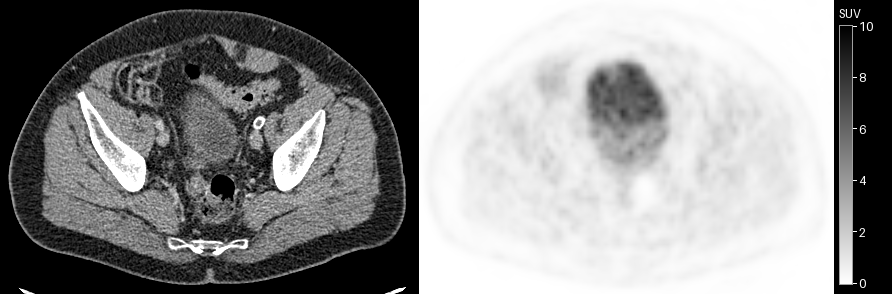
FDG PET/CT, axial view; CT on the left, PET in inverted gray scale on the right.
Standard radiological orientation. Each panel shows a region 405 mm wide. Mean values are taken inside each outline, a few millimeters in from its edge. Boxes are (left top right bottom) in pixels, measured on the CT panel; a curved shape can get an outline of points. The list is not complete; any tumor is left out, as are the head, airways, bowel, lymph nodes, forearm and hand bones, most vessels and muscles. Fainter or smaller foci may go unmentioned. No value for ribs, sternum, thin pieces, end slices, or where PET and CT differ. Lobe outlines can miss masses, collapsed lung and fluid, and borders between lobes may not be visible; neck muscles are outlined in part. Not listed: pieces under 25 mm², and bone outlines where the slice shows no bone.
The slice passes through the pelvis.
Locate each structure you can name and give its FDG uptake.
[{"structure": "urinary bladder", "location": "(186 92 235 158)", "uptake": "peak SUV 7.9 in this picture"}, {"structure": "left external iliac artery", "location": "(253 116 264 128)"}, {"structure": "right external iliac artery", "location": "(154 117 163 128)"}, {"structure": "left external iliac vein", "location": "(250 129 263 148)"}, {"structure": "right iliac vein", "location": "(156 128 169 145)"}, {"structure": "left gluteus maximus", "location": "(248 193 372 258)", "uptake": "SUVmean about 0.8"}, {"structure": "right gluteus maximus", "location": "outline 48,186 97,210 141,220 163,239 169,256 156,258 127,245 59,224 48,216 43,205", "uptake": "SUVmean about 0.6"}, {"structure": "left gluteus medius", "location": "(299 111 373 201)", "uptake": "SUVmean about 0.9"}, {"structure": "right gluteus medius", "location": "(47 111 119 204)", "uptake": "SUVmean about 0.9"}, {"structure": "left gluteus minimus", "location": "outline 337,109 347,114 338,150 324,172 308,181 308,174 324,147 331,114", "uptake": "SUVmean about 1.1"}, {"structure": "right gluteus minimus", "location": "outline 70,105 79,109 87,136 115,182 103,178 82,152 68,118", "uptake": "SUVmean about 0.9"}, {"structure": "left iliopsoas", "location": "(264 86 329 144)", "uptake": "SUVmean about 1.0"}, {"structure": "right iliopsoas", "location": "(88 91 152 152)", "uptake": "SUVmean about 0.9"}, {"structure": "left ilium", "location": "(273 109 324 190)", "uptake": "SUVmean about 1.3"}, {"structure": "right ilium", "location": "outline 79,93 84,94 107,127 143,157 144,181 138,190 123,187 97,152 82,112", "uptake": "SUVmean about 1.3"}, {"structure": "sacrum", "location": "(168 237 247 255)", "uptake": "SUVmean about 0.7"}]
Increased uptake in or close to the urinary bladder lies at (168 63 246 140), (208 149 214 158) and (219 141 226 147); highest among them: peak SUV 7.9 in this picture.